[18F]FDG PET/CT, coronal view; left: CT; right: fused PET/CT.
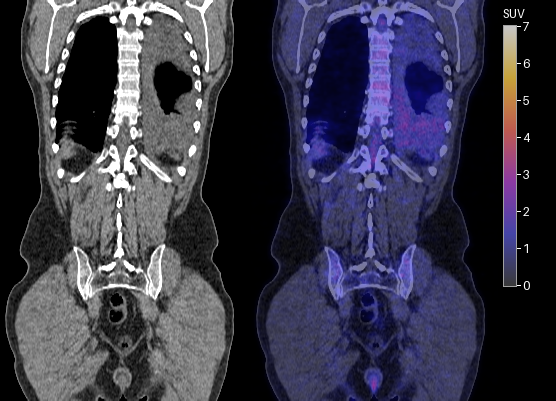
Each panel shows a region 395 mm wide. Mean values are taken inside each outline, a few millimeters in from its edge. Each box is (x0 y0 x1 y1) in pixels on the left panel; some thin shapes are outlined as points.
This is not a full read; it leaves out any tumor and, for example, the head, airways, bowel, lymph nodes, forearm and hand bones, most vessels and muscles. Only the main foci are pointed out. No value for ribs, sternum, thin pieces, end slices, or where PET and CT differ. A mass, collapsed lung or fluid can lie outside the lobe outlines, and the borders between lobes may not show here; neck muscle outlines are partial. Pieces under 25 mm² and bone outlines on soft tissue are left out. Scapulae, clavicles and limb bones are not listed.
The plane lies in the back part of the trunk.
On this slice:
- Liver: (62 135 74 156)
- Left lower lobe: (159 75 168 87) and (164 107 168 110)
- Right lower lobe: (55 45 115 151); SUVmean 0.5
- Left upper lobe: (157 24 166 29)
- Right upper lobe: (70 17 115 55); SUVmean 0.5
- Spleen: (174 141 178 143)
- Left deep back muscles: (123 169 168 258) and (136 0 148 5); SUVmean 0.6
- Right deep back muscles: (73 178 115 259) and (111 0 125 5); SUVmean 0.6
- Left gluteus maximus: (152 268 222 400); SUVmean 0.5
- Right gluteus maximus: (19 264 102 400); SUVmean 0.5
- Left gluteus medius: (161 249 181 282); SUVmean 0.8
- Right gluteus medius: (65 251 74 276)
- Left hip bone: (147 244 163 299); SUVmean 1.4
- Right hip bone: (73 247 91 299); SUVmean 1.3
- Sacrum: (89 262 148 295) and (123 260 134 271); SUVmean 0.9
- Vertebrae (parts of 16 levels): (127 0 135 5) and (109 2 118 10) and (120 2 151 16) and (120 15 126 23) and (136 15 141 25) and (136 30 138 33) and (117 32 139 48) and (117 49 138 63) and (117 64 138 78) and (117 79 138 93) and (115 94 139 108) and (114 109 137 125) and (111 126 118 138) and (131 127 135 138) and (109 146 119 170) and (124 146 137 171) and (98 161 113 175) and (129 163 135 175) and (114 174 126 186) and (106 182 109 190) and (117 195 121 207) and (117 214 121 229) and (117 232 121 246) and (114 247 122 256); SUVmean 1.7
- Right ribs: outline 101,6 108,6 110,12 90,14 89,16 76,21 81,13 and (110 17 116 21) and (117 28 119 36) and (67 32 74 42) and (62 49 67 59) and (57 64 64 72) and (54 79 60 87) and (53 96 56 106) and (51 118 55 128) and (106 127 109 134) and (53 144 57 151) and (96 150 107 162) and (57 169 63 177) and (70 172 84 181)
- Left ribs: outline 155,2 159,2 163,6 175,11 181,21 167,12 154,10 152,7 and (143 17 150 23) and (185 32 191 42) and (139 32 142 38) and (190 51 196 59) and (193 66 198 74) and (195 81 200 91) and (196 99 200 110) and (193 122 198 132) and (138 131 140 136) and (188 146 195 156) and outline 139,156 146,157 155,167 168,176 170,181 164,181 158,177 154,171 143,164 and (177 167 184 175)